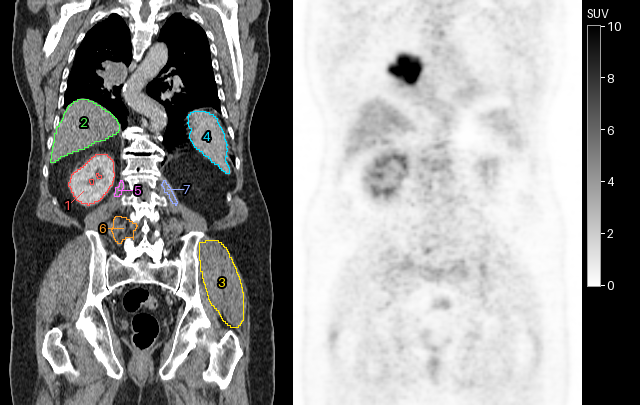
PET/CT with FDG, coronal slice; left: CT; right: PET, darker meaning more uptake.
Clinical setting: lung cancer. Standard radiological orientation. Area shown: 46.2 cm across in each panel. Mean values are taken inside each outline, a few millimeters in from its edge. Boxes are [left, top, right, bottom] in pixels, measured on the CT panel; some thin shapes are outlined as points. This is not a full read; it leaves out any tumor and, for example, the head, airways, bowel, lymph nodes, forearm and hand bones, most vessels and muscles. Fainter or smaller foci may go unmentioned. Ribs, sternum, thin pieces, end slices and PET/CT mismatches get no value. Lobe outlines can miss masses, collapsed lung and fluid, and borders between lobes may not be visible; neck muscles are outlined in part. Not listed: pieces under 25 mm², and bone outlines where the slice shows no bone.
The plane lies in the back part of the trunk.
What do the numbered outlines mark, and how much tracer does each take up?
1: right kidney, SUVmean 3.8
2: liver, SUVmean 2.7
3: left gluteus medius, SUVmean 1.0
4: spleen, SUVmean 1.4
5: right psoas
6: right deep back muscles, SUVmean 1.2
7: left psoas
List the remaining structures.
Left lower lobe: [147, 58, 219, 149] and [230, 157, 233, 164]; SUVmean 0.9
Right lower lobe: outline 82,62 91,62 91,72 98,79 96,83 101,92 106,90 111,99 114,99 119,92 120,100 127,112 124,128 122,128 120,120 111,111 96,100 86,96 75,98 63,108 68,75 73,68 73,64 81,64 and [120, 84, 121, 89]; SUVmean 0.7
Left upper lobe: [159, 13, 213, 81]; SUVmean 0.6
Right upper lobe: [73, 13, 130, 63]; SUVmean 0.6
Aorta: [123, 43, 168, 130]; SUVmean 2.0
Pulmonary artery: [175, 77, 178, 80]
Left deep back muscles: [152, 217, 180, 235]; SUVmean 1.1
Right gluteus medius: [40, 234, 89, 331]; SUVmean 1.0
Left gluteus minimus: outline 204,300 215,313 219,324 218,327 216,327 209,318 205,310; SUVmean 1.3
Right gluteus minimus: outline 84,289 85,297 78,316 72,323 68,323 75,312 80,299 80,294
Left ilium, acetabulum and ischium: outline 190,231 202,232 195,247 196,286 198,287 199,303 209,325 196,332 194,348 187,352 184,361 176,367 173,376 168,380 162,380 159,372 160,367 169,357 178,324 185,312 186,302 176,292 181,282 180,251 183,246 183,240 180,238; SUVmean 1.4
Right ilium, acetabulum and ischium: [77, 231, 121, 378]; SUVmean 1.3
Sacrum: [106, 253, 180, 291]; SUVmean 2.3
Left femur: [192, 326, 241, 389]; SUVmean 0.8
Right femur: [42, 328, 77, 376] and [78, 328, 88, 338]; SUVmean 0.6
Left humerus: [229, 0, 237, 1]
Left scapula: outline 197,0 228,0 229,2 236,2 237,40 242,62 242,81 237,98 232,58 221,17 215,8 200,5; SUVmean 1.0
Right scapula: outline 65,0 74,0 75,2 89,0 89,5 87,8 82,8 72,14 64,22 63,29 53,50 48,55 45,55 46,37 51,26 59,20 60,7; SUVmean 1.1
Vertebrae (parts of 12 levels): [120, 0, 127, 3] and [131, 0, 140, 8] and [150, 0, 170, 8] and outline 124,7 138,9 138,20 142,24 148,21 150,9 156,9 154,21 152,22 154,25 152,27 134,25 136,21 133,15 and [133, 26, 152, 44] and [133, 41, 147, 57] and [123, 127, 141, 134] and [123, 135, 163, 155] and [158, 137, 162, 140] and [122, 156, 162, 175] and [127, 176, 155, 188] and [150, 191, 166, 207] and outline 132,193 135,193 135,203 138,204 136,211 138,212 141,209 141,202 146,202 147,211 152,212 152,218 144,213 136,218 136,208 133,204 122,203 122,195 130,197 and [130, 212, 133, 220] and [155, 212, 158, 220] and [142, 221, 147, 233] and [140, 236, 147, 245] and [128, 238, 136, 250] and [124, 240, 163, 256] and [152, 242, 157, 248]; SUVmean 2.6
Right ribs: [109, 7, 129, 16] and [91, 11, 107, 21] and [130, 22, 133, 31] and [76, 34, 84, 42] and [68, 51, 74, 63] and [62, 67, 67, 78] and [60, 82, 65, 91] and [59, 96, 63, 106] and [54, 116, 58, 126] and [48, 137, 52, 149] and [43, 165, 46, 177] and [53, 197, 55, 203]
Left ribs: [156, 13, 165, 20] and [190, 13, 201, 21] and [154, 24, 157, 33] and [206, 32, 213, 40] and [210, 45, 215, 55] and [211, 60, 217, 70] and [214, 75, 220, 83] and [218, 88, 223, 100] and [221, 107, 226, 117] and [228, 127, 232, 138] and [235, 157, 238, 168] and [227, 193, 229, 200]
On PET there is increased uptake at [78, 172, 90, 179], [78, 186, 102, 196] and [82, 154, 113, 170], in or next to the right kidney (highest among them: peak SUV 6.3 in this picture).
Increased uptake in the right lung field, in or next to the right upper lobe covers [94, 52, 130, 87] (peak above SUV 10, the top of the scale).